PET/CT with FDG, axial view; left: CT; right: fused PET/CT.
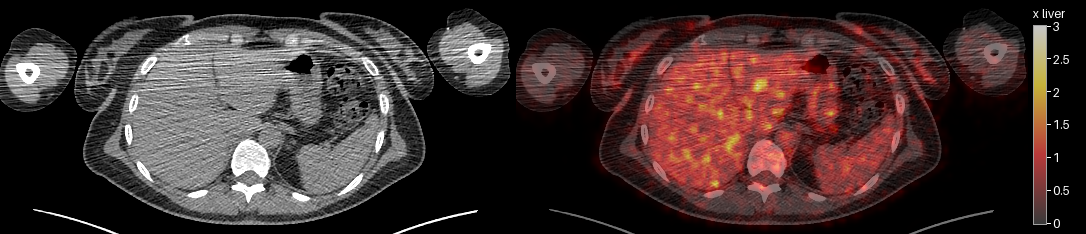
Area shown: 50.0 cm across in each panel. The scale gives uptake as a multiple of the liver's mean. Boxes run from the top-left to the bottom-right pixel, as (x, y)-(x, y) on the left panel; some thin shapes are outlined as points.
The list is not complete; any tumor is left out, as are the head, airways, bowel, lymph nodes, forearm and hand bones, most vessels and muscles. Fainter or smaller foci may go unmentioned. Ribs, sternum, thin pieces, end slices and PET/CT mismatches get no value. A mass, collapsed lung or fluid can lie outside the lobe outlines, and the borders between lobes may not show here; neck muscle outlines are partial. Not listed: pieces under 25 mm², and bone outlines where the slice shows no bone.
Abdomen.
On this slice:
Liver: (133, 44)-(304, 188); here 1.0 times the whole liver's mean
Spleen: (295, 115)-(377, 192); mean uptake 0.7 times the liver's
Stomach: (285, 52)-(323, 136); mean uptake 0.8 times the liver's; within 1 cm of its outline or inside it: peak uptake 2.2 times the liver's mean
Aorta: (259, 127)-(281, 148); mean uptake 1.0 times the liver's
Inferior vena cava: (227, 129)-(241, 139)
Portal and splenic vein: (218, 98)-(226, 106)
Left deep back muscles: (252, 190)-(303, 214); mean uptake 0.2 times the liver's
Right deep back muscles: (198, 190)-(243, 211); mean uptake 0.2 times the liver's
Left humerus: (467, 43)-(490, 63); mean uptake 0.2 times the liver's
Right humerus: (16, 63)-(39, 83); mean uptake 0.2 times the liver's
Vertebra: (232, 141)-(268, 177) and (232, 184)-(263, 201); mean uptake 1.0 times the liver's
Right ribs: (178, 35)-(190, 44) and (141, 58)-(154, 74) and (129, 96)-(137, 112) and (126, 125)-(131, 144) and (137, 162)-(153, 181) and (189, 190)-(207, 197)
Left ribs: (363, 59)-(377, 75) and (380, 95)-(387, 114) and (375, 133)-(382, 152) and (338, 175)-(360, 195) and (292, 193)-(308, 200)